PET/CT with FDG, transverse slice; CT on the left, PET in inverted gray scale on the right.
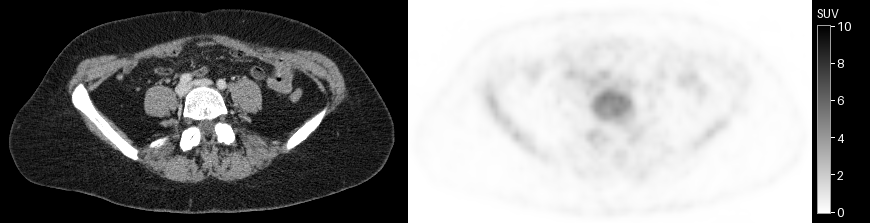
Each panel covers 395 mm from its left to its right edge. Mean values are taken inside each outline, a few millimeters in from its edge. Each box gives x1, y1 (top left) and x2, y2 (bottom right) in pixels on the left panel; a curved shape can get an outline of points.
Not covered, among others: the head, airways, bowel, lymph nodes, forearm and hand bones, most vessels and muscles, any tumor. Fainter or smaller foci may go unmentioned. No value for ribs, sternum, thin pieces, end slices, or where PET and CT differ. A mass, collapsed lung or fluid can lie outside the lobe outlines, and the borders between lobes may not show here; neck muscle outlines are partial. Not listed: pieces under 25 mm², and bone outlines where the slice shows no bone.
Level of the iliac crests.
Anatomy and uptake:
Left iliac artery: x1=216 y1=78 x2=226 y2=90
Right iliac artery: x1=179 y1=74 x2=190 y2=82
Left common iliac vein: x1=191 y1=78 x2=212 y2=87
Right common iliac vein: x1=174 y1=83 x2=189 y2=97
Left deep back muscles: x1=216 y1=143 x2=270 y2=179; SUVmean about 0.7
Right deep back muscles: x1=145 y1=146 x2=206 y2=181; SUVmean about 0.7
Right gluteus medius: x1=82 y1=117 x2=103 y2=137
Left psoas: x1=230 y1=78 x2=260 y2=111; SUVmean about 0.8
Right psoas: x1=145 y1=86 x2=176 y2=116; SUVmean about 0.7
Left ilium: outline 325,108 326,111 317,127 289,150 282,148 294,132
Right ilium: outline 79,83 83,83 99,116 138,151 138,159 128,158 73,104 71,94; SUVmean about 1.8
Sacrum: x1=184 y1=131 x2=193 y2=136
Vertebra: x1=184 y1=88 x2=226 y2=119 and x1=216 y1=131 x2=229 y2=144 and x1=187 y1=134 x2=200 y2=148; SUVmean about 4.2